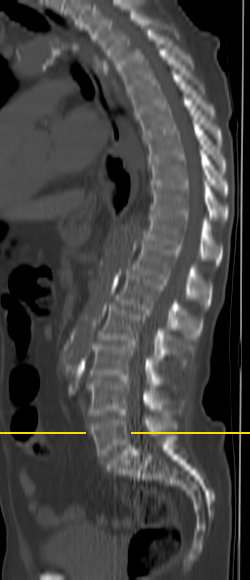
The yellow line on this side view shows where the following axial slice lies.
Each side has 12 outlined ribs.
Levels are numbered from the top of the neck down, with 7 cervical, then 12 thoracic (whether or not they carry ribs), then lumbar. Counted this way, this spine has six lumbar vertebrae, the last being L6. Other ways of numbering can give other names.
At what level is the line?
The slice is at L6.
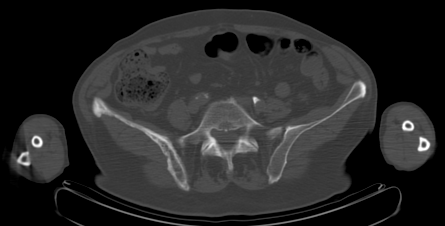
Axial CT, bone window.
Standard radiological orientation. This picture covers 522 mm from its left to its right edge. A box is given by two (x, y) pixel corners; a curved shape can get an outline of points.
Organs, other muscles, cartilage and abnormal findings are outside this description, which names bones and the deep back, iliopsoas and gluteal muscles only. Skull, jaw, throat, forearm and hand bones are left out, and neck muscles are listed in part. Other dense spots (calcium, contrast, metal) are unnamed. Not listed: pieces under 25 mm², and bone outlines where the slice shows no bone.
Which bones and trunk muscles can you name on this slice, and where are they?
On this slice:
L6: outline (229, 99) (234, 100) (261, 125) (260, 128) (248, 130) (242, 126) (226, 131) (215, 128) (209, 131) (215, 143) (224, 151) (231, 150) (240, 139) (252, 146) (253, 150) (237, 152) (231, 157) (231, 169) (226, 159) (204, 153) (210, 143) (206, 137) (196, 143) (179, 140) (199, 126) (211, 104)
Left iliac bone: outline (358, 81) (365, 85) (364, 96) (330, 118) (303, 131) (289, 148) (280, 177) (270, 183) (267, 167) (284, 137) (286, 128) (307, 124) (329, 115) (342, 104) (353, 84)
Right iliac bone: outline (95, 98) (124, 118) (166, 137) (182, 164) (188, 189) (178, 185) (167, 168) (167, 158) (161, 148) (145, 133) (113, 116) (97, 116) (92, 109)
Sacrum: (267, 128)-(281, 138)
Left paraspinal muscles: (236, 156)-(264, 188)
Right paraspinal muscles: (188, 154)-(224, 191)
Left gluteus maximus: (288, 159)-(307, 174)
Right gluteus maximus: (144, 164)-(167, 182)
Left gluteus medius: outline (356, 101) (356, 110) (334, 137) (301, 157) (292, 157) (292, 149) (304, 134) (334, 118)
Right gluteus medius: outline (107, 117) (151, 141) (163, 155) (164, 163) (160, 164) (120, 145) (103, 122)
Left psoas muscle: (261, 99)-(288, 118)
Left iliacus muscle: outline (344, 92) (342, 99) (326, 114) (296, 124) (289, 123) (290, 120) (314, 109) (333, 104)
Right psoas muscle: (167, 101)-(189, 127)
Right iliacus muscle: (139, 121)-(162, 132)